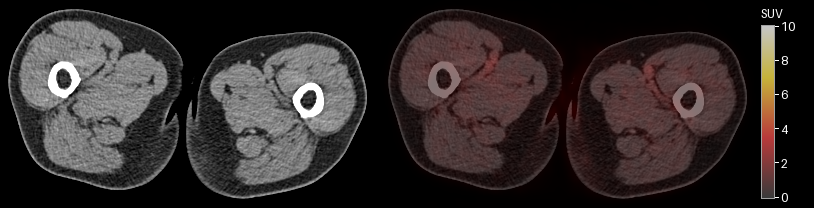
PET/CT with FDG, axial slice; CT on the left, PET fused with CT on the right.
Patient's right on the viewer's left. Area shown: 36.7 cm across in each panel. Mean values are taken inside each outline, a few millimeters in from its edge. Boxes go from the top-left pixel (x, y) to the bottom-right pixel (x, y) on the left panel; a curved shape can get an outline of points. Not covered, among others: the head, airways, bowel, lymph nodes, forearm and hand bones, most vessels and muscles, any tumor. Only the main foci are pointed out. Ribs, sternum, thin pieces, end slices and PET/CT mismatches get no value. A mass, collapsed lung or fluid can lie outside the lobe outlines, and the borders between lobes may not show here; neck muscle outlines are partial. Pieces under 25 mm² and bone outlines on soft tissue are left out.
Upper thighs.
The left gluteus maximus is at (244, 134) to (309, 179), SUVmean about 0.6. The right gluteus maximus is at (47, 115) to (118, 170), SUVmean about 0.6. The left femur is at (293, 82) to (323, 117), SUVmean about 0.6. Right femur (48, 61) to (79, 98): SUVmean about 0.6.